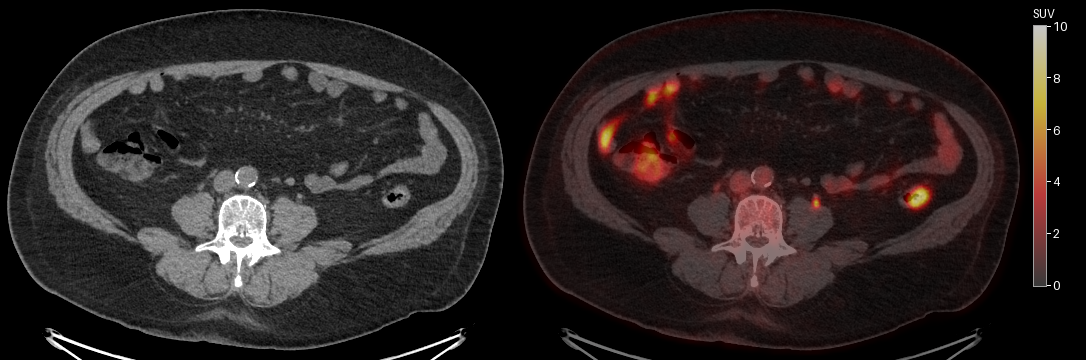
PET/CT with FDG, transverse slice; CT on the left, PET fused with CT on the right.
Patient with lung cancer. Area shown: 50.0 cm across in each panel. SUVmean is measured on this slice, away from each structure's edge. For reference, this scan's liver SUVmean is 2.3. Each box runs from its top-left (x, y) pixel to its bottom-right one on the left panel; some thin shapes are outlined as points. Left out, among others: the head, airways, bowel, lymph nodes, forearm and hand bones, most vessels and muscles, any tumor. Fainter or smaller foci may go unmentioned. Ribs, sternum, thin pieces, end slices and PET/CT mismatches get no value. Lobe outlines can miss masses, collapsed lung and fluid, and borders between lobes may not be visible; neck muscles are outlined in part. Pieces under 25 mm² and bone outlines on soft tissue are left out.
Abdominal level.
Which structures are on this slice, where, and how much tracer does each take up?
Anatomy and uptake:
- Aorta: (235, 165) to (257, 186); SUVmean about 1.8, below the liver
- Inferior vena cava: (214, 170) to (234, 190); SUVmean about 1.9, below the liver
- Left deep back muscles: (245, 255) to (315, 304); SUVmean about 0.6
- Right deep back muscles: (160, 254) to (233, 297); SUVmean about 0.5
- Left psoas: (273, 199) to (313, 241); SUVmean about 0.5
- Right psoas: (175, 194) to (213, 235); SUVmean about 0.5
- Vertebra: (196, 195) to (278, 265); SUVmean about 1.7
There is increased uptake outside the named organs at (121, 144) to (143, 175), (391, 187) to (413, 208), (131, 84) to (159, 104), (84, 123) to (99, 149) and (153, 132) to (159, 140) (highest among them: peak SUV 8.6 in this picture). Uptake is also increased at (297, 199) to (303, 206) (peak SUV 7.0 in this picture).